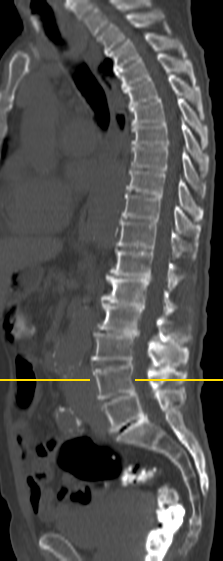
Sagittal CT along the spine; the yellow line, broken over the vertebra, marks the level of the next picture.
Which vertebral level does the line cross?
The slice is at L4.
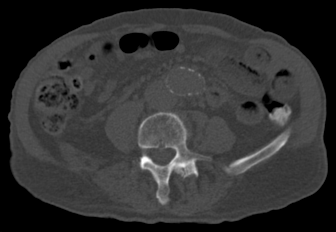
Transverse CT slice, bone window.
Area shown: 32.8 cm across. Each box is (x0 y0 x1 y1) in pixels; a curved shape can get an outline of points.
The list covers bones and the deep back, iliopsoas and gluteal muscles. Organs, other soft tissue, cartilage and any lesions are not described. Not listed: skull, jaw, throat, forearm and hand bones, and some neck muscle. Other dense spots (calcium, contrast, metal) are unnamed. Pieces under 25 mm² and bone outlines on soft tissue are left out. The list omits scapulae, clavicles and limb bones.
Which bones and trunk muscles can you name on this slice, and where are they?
Part of L3 at (175 168 184 176). L4 vertebra: (137 112 211 202). Left hip bone at outline 288,128 290,136 287,142 268,158 242,173 228,174 223,170 235,160 264,148. The left deep back muscles are at (171 175 227 213). The right deep back muscles are at (97 166 154 208). Left psoas: (197 115 231 150). The right psoas is at (106 102 141 148).